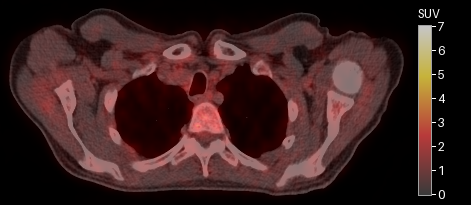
PET/CT with FDG, transverse slice; fused image.
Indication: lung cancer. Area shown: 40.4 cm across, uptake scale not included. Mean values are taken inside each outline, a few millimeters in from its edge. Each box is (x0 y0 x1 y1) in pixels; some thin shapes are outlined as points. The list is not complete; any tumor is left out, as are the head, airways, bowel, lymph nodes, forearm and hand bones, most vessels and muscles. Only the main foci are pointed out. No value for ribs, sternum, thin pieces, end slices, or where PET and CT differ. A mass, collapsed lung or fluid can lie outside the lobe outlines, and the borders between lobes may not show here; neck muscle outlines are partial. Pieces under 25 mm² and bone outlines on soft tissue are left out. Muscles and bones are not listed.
Thoracic level.
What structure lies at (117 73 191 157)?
Right upper lobe, SUVmean 0.6.
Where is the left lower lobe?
At (244 152 257 155).
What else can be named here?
Left upper lobe: (217 65 286 154); SUVmean 0.5